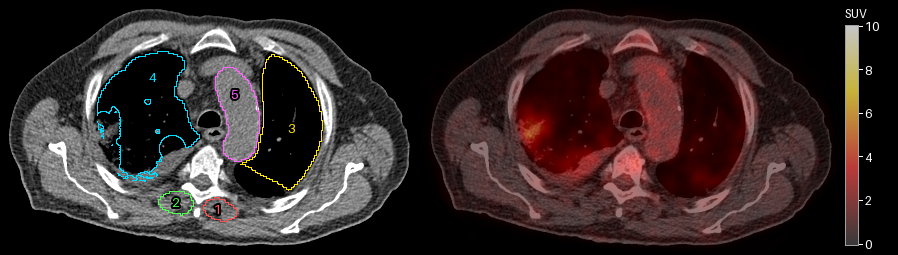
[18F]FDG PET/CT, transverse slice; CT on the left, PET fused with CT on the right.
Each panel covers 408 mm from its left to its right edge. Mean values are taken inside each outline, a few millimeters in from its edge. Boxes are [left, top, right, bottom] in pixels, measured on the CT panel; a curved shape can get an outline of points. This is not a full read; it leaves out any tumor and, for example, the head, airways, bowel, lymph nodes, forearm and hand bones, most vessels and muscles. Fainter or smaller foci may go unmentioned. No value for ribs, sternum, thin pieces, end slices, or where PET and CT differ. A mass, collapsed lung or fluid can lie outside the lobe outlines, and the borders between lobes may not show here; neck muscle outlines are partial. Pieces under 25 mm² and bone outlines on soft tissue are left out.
Thoracic level.
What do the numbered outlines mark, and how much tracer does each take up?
1: left deep back muscles, SUVmean about 0.9
2: right deep back muscles, SUVmean about 0.8
3: left upper lobe, SUVmean about 1.1
4: right upper lobe, SUVmean about 1.3
5: aorta, SUVmean about 1.9
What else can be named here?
Left lower lobe: [240, 169, 252, 175]
Left scapula: outline 348,163 361,163 362,166 348,175 346,187 338,197 318,211 304,216 298,223 297,231 282,232 283,228 305,213 317,210 336,196 343,186
Right scapula: outline 59,142 63,142 66,147 68,173 83,188 103,198 117,217 110,217 107,206 100,198 83,190 68,177 63,158 49,147 50,144
Sternum: [191, 29, 235, 52]
Vertebrae (parts of two levels): outline 205,147 213,148 217,158 221,159 216,183 233,196 234,201 227,196 212,195 198,203 190,190 183,189 182,185 191,184 204,191 214,184 207,173 200,172 191,178 192,157 and [194, 208, 199, 215]; SUVmean about 2.9
Right ribs: [131, 36, 162, 53] and [86, 74, 100, 118] and [97, 165, 128, 192] and [180, 165, 186, 175]
Left ribs: [265, 43, 287, 56] and [317, 79, 331, 142] and [221, 172, 226, 180] and outline 305,190 304,195 296,203 285,209 275,210 274,212 263,210 263,208 266,210 270,208 275,200 294,196
Focal uptake in the chest, right of the midline, next to the right upper lobe, at [99, 115, 125, 146]: peak SUV 5.0 in this picture.